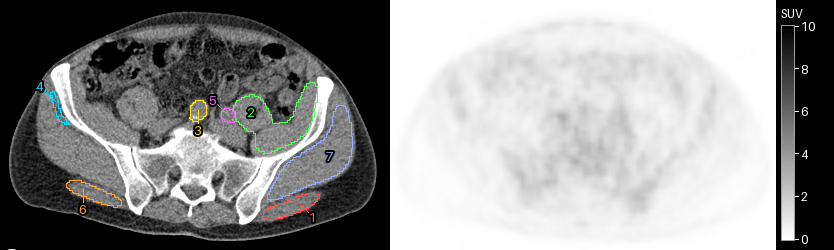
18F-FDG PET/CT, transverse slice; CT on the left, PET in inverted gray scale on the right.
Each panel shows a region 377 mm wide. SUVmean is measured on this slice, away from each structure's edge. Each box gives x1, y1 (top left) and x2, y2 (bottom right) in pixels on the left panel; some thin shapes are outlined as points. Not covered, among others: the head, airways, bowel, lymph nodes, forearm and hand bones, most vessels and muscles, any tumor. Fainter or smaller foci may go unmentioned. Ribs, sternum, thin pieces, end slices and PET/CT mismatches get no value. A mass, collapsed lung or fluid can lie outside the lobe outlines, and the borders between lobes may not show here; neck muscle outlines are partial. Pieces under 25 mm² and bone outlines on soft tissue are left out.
Pelvic level.
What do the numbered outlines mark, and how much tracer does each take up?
1: left gluteus maximus, SUVmean 0.4
2: left iliopsoas, SUVmean 0.8
3: right iliac artery, SUVmean 1.8
4: right gluteus minimus
5: left iliac artery
6: right gluteus maximus, SUVmean 0.4
7: left gluteus medius, SUVmean 0.6
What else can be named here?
Left iliac vein: x1=210 y1=120 x2=246 y2=145; SUVmean 1.9
Right iliac vein: x1=150 y1=119 x2=171 y2=136; SUVmean 1.3
Left deep back muscles: x1=195 y1=203 x2=232 y2=225; SUVmean 0.6
Right deep back muscles: x1=149 y1=197 x2=185 y2=221; SUVmean 0.8
Right gluteus medius: x1=36 y1=108 x2=121 y2=190; SUVmean 0.5
Right iliopsoas: x1=73 y1=85 x2=157 y2=142; SUVmean 0.8
Left ilium: outline 318,77 328,77 332,82 322,130 278,165 260,199 258,212 251,221 241,224 236,199 258,175 263,157 275,156 291,148 301,141 312,125 318,101; SUVmean 1.6
Right ilium: outline 61,63 69,63 72,101 80,118 102,136 131,149 135,170 151,188 151,196 142,212 135,213 129,207 126,185 115,157 97,139 76,127 64,113 52,79 53,69; SUVmean 1.5
Sacrum: x1=133 y1=128 x2=260 y2=215; SUVmean 1.9